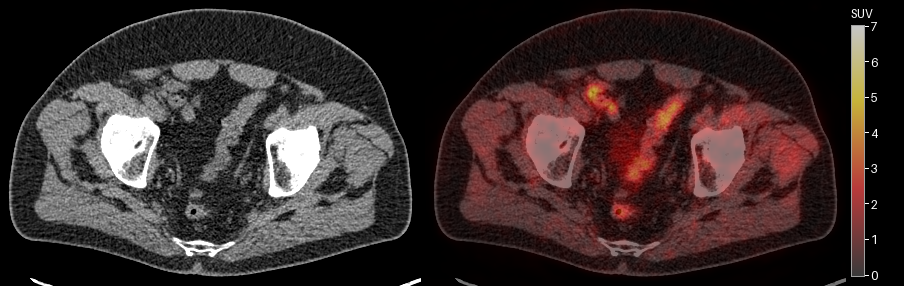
FDG PET/CT, axial view; left: CT; right: fused PET/CT.
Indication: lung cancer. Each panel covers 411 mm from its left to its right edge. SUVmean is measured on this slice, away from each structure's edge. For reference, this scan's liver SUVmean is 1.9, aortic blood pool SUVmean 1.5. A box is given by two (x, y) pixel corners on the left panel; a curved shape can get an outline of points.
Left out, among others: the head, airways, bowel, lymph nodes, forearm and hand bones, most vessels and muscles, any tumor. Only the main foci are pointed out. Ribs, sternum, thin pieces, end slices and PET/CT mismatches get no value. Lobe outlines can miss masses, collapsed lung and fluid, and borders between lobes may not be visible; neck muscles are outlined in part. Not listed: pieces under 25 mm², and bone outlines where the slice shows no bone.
Pelvis.
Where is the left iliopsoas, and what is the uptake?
At (280, 104)-(345, 128); SUVmean 1.7.
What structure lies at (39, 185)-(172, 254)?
Right gluteus maximus, SUVmean 0.7.
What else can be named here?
Left gluteus medius: (321, 141)-(380, 203); SUVmean 1.5
Right external iliac or femoral vein: (152, 102)-(165, 121)
Left ilium and acetabulum: (266, 125)-(319, 197); SUVmean 0.9
Right femur: (117, 136)-(126, 147)
Sacrum: (173, 238)-(234, 255); SUVmean 0.6
Left gluteus maximus: (229, 201)-(371, 257); SUVmean 0.8
Left external iliac or femoral artery: (278, 105)-(288, 115)
Right gluteus minimus: (75, 116)-(111, 177); SUVmean 0.9
Left external iliac or femoral vein: (264, 113)-(277, 128)
Right iliopsoas: (93, 85)-(149, 117); SUVmean 1.0
Right gluteus medius: (41, 122)-(86, 186); SUVmean 1.1
Right external iliac or femoral artery: (143, 95)-(154, 106)
Right ilium and acetabulum: (103, 115)-(159, 188); SUVmean 0.9
Left gluteus minimus: outline (340, 130) (346, 133) (348, 140) (336, 168) (316, 191) (304, 194) (333, 136); SUVmean 1.2